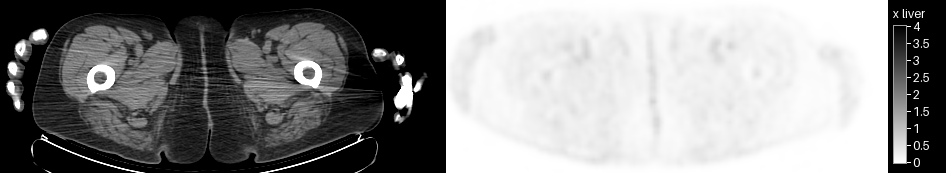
FDG PET/CT, transverse slice; left: CT; right: PET, darker meaning more uptake.
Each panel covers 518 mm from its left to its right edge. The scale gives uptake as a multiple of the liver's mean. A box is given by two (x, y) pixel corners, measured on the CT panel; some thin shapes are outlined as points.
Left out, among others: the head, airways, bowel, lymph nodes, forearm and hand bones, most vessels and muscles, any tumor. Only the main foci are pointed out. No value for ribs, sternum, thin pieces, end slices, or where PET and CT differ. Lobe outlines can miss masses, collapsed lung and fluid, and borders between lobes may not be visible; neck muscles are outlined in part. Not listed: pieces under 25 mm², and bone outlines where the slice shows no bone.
Level of the upper thighs, below the pelvic bones.
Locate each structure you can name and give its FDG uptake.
On this slice:
- Left gluteus maximus: (268, 99)-(321, 144); mean uptake 0.2 times the liver's
- Right gluteus maximus: (84, 104)-(150, 148); mean uptake 0.3 times the liver's
- Left femur: (294, 60)-(321, 87); mean uptake 0.2 times the liver's
- Right femur: (87, 64)-(114, 92); mean uptake 0.3 times the liver's